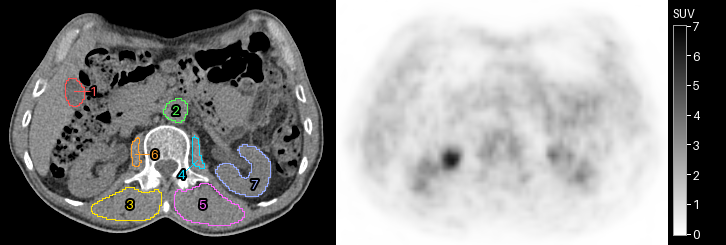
18F-FDG PET/CT, transverse slice; left: CT; right: PET, darker meaning more uptake.
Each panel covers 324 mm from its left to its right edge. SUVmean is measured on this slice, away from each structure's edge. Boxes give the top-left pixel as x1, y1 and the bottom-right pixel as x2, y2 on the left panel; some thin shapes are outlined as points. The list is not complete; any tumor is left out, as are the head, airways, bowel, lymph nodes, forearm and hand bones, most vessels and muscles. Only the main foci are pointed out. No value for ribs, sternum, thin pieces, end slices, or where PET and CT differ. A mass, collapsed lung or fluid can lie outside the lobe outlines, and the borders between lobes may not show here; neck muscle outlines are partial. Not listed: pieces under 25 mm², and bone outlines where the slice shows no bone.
Abdominal level.
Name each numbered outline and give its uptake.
1: gallbladder, SUVmean about 1.4
2: aorta, SUVmean about 1.5
3: right deep back muscles, SUVmean about 0.7
4: left psoas
5: left deep back muscles, SUVmean about 0.7
6: right psoas
7: left kidney, SUVmean about 1.6
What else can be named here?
Right kidney: x1=68 y1=144 x2=114 y2=196; SUVmean about 2.2
Liver: outline 78,40 90,41 91,46 82,60 81,70 64,83 64,97 73,111 51,149 47,173 40,174 29,151 32,115 38,100; SUVmean about 1.6
Pancreas: x1=119 y1=80 x2=161 y2=105; SUVmean about 1.3
Inferior vena cava: x1=126 y1=103 x2=151 y2=123; SUVmean about 1.2
Vertebrae (parts of two levels): x1=125 y1=126 x2=207 y2=188 and x1=152 y1=178 x2=158 y2=186; SUVmean about 2.3
Right ribs: x1=34 y1=80 x2=45 y2=96 and x1=23 y1=111 x2=30 y2=125 and x1=25 y1=152 x2=31 y2=167 and x1=66 y1=198 x2=79 y2=204
Left ribs: x1=296 y1=86 x2=304 y2=100 and x1=305 y1=118 x2=310 y2=132 and x1=300 y1=157 x2=306 y2=172 and x1=261 y1=198 x2=276 y2=205
On PET there is increased uptake at x1=107 y1=151 x2=122 y2=168, in or next to the right kidney (peak SUV 6.3 in this picture).